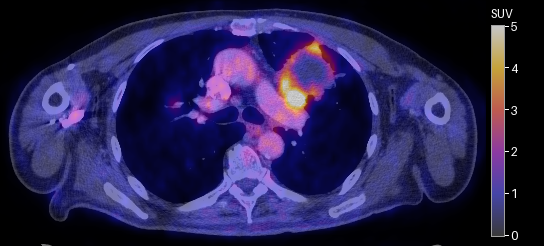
18F-FDG PET/CT, axial slice; fused image.
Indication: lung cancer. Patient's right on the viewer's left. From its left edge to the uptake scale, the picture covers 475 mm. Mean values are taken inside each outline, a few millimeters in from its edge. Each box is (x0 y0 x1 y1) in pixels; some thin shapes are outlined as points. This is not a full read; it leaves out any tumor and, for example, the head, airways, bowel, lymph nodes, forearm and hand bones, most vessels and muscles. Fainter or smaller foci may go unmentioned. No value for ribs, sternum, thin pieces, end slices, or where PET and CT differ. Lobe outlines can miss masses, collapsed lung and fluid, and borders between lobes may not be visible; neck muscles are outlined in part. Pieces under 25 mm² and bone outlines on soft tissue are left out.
The slice passes through the chest.
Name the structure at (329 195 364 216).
Left scapula.
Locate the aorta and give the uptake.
At (214 49 256 84) and (258 131 283 158); mean SUV 2.0.
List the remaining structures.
Left paraspinal muscles: (255 200 293 219); mean SUV 0.9
Left humerus: (425 93 450 124); mean SUV 0.8
Pulmonary artery: (255 80 305 127) and (209 103 219 108); mean SUV 2.0
Right humerus: (42 82 69 115); mean SUV 0.8
Upper lobe of the right lung: (117 31 246 162); mean SUV 0.6
Sternum: (231 19 259 35)
Right ribs: (135 40 163 61) and (113 82 125 110) and (112 135 120 161) and outline 225,173 231,181 230,186 212,203 191,210 178,208 214,190 223,181 and (127 176 146 199)
Lower lobe of the right lung: (127 123 245 202); mean SUV 0.5
Left ribs: (338 48 359 70) and (369 92 377 113) and (367 134 376 156) and (340 169 360 193) and outline 267,171 275,183 303,196 306,202 279,196 263,181
Right scapula: outline 106,183 111,184 126,196 146,214 146,217 141,218 111,198 105,191
Vertebrae (parts of two levels): (227 145 265 181) and (254 183 265 191) and (230 185 242 193) and (235 189 266 222) and (217 200 226 205); mean SUV 1.2
Right paraspinal muscles: (206 202 243 219); mean SUV 0.9
Upper lobe of the left lung: (306 48 371 125) and (258 31 313 70); mean SUV 0.6
Lower lobe of the left lung: (272 120 370 193); mean SUV 0.6
A focus of increased uptake lies in the chest, left of the midline, next to the pulmonary artery and the upper lobe of the left lung, at (280 72 307 108); peak above the display maximum of SUV 5. There is a focus of increased uptake in the chest, left of the midline, next to the upper lobe of the left lung (SUV up to 4.4 here), at (307 43 321 53).